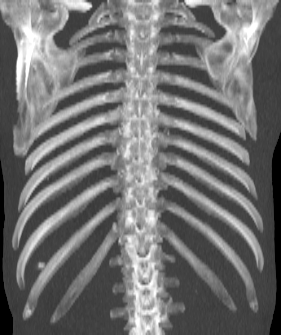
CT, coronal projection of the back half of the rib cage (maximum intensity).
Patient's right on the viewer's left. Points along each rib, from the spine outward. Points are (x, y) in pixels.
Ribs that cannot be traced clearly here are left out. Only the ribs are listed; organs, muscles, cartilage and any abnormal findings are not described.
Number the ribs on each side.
Right rib 1: (114, 8) (93, 17)
Left rib 1: (172, 9)
Right rib 2: (113, 20) (92, 28)
Left rib 2: (172, 22) (212, 34)
Right rib 3: (113, 36) (92, 40)
Left rib 3: (171, 39) (192, 39)
Right rib 4: (113, 54) (92, 59)
Left rib 4: (171, 59) (191, 61)
Right rib 5: (112, 76) (91, 81) (70, 90)
Left rib 5: (170, 78) (191, 84) (211, 92)
Right rib 6: (111, 95) (90, 103) (68, 113)
Left rib 6: (169, 99) (189, 106) (209, 114)
Right rib 7: (110, 117) (88, 123) (67, 135)
Left rib 7: (167, 120) (188, 125) (209, 135)
Right rib 8: (109, 137) (88, 145) (67, 158)
Left rib 8: (167, 138) (188, 145) (208, 157)
Right rib 9: (108, 158) (88, 167) (68, 180)
Left rib 9: (167, 158) (188, 166) (209, 180)
Right rib 10: (109, 181) (89, 194) (68, 210)
Left rib 10: (167, 179) (189, 191) (210, 206)
Right rib 11: (110, 208) (89, 226) (70, 245)
Left rib 11: (168, 205) (189, 218) (210, 234)
Right rib 12: (110, 237) (92, 265) (74, 289)
Left rib 12: (169, 234) (192, 259) (215, 283)